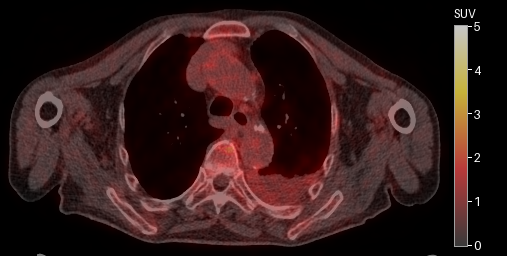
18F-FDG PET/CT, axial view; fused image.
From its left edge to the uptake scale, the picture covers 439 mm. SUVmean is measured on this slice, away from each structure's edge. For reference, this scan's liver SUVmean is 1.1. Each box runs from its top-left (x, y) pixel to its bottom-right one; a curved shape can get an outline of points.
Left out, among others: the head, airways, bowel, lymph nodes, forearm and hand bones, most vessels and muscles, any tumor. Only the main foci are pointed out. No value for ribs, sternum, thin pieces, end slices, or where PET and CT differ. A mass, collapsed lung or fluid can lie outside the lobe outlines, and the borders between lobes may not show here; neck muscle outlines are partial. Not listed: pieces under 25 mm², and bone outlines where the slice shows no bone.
Thoracic level.
Outlined structures:
- Lower lobe of the left lung: (250, 151) to (320, 202); mean SUV 0.9, below the liver
- Lower lobe of the right lung: (142, 155) to (203, 197); mean SUV 0.3, well below the liver
- Upper lobe of the left lung: (252, 31) to (330, 165); mean SUV 0.3, well below the liver
- Upper lobe of the right lung: (125, 35) to (218, 184); mean SUV 0.2, well below the liver
- Aorta: (204, 54) to (255, 99) and (241, 129) to (272, 168); mean SUV 1.0, similar to the liver
- Left paraspinal muscles: (224, 205) to (252, 224); mean SUV 0.5
- Right paraspinal muscles: (185, 201) to (214, 220); mean SUV 0.5
- Left humerus: (388, 99) to (415, 133); mean SUV 0.3
- Right humerus: (35, 91) to (62, 127); mean SUV 0.3
- Left scapula: outline (336, 190) (341, 192) (342, 199) (333, 211) (328, 216) (304, 226) (291, 238) (288, 232) (311, 217); mean SUV 0.8
- Right scapula: outline (108, 187) (144, 217) (149, 225) (158, 228) (158, 234) (145, 233) (133, 224) (108, 196); mean SUV 0.7
- Sternum: (204, 21) to (249, 38)
- Vertebrae (parts of two levels): (205, 140) to (238, 169) and outline (212, 175) (212, 187) (216, 191) (223, 191) (232, 181) (252, 210) (242, 210) (229, 199) (205, 199) (195, 207) (187, 207) (185, 205) and (215, 201) to (224, 213); mean SUV 1.3
- Right ribs: (143, 36) to (167, 62) and (119, 106) to (124, 129) and (120, 147) to (127, 164) and outline (200, 168) (204, 179) (187, 199) (166, 209) (149, 210) (142, 204) (143, 198) (170, 200) (178, 197) (194, 183) and (126, 174) to (138, 189)
- Left ribs: (292, 34) to (312, 55) and (331, 105) to (336, 132) and (324, 154) to (332, 173) and outline (239, 172) (250, 190) (265, 204) (299, 207) (298, 213) (293, 217) (279, 217) (253, 206) (234, 178) and (308, 183) to (320, 198)